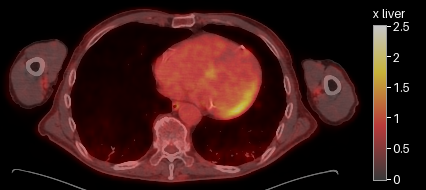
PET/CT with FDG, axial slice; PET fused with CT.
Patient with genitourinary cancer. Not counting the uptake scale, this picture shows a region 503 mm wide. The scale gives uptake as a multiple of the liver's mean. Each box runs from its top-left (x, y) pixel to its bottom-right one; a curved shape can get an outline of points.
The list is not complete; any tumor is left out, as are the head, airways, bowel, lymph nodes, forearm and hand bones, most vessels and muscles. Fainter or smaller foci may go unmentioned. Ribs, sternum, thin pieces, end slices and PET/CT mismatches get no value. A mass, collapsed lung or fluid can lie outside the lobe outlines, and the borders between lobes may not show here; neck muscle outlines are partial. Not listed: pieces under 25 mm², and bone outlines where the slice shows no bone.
Chest.
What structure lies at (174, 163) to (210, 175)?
Left deep back muscles, mean uptake 0.4 times the liver's.
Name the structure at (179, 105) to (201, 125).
Aorta, mean uptake 0.9 times the liver's.
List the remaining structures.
Left ventricle: (202, 57) to (256, 111); mean uptake 1.0 times the liver's
Myocardium: outline (240, 51) (252, 53) (260, 63) (262, 70) (260, 92) (255, 103) (244, 114) (234, 118) (216, 117) (208, 110) (208, 107) (228, 112) (246, 103) (256, 87) (256, 67) (247, 56) (241, 56) (222, 72) (206, 78) (201, 86) (198, 85) (197, 78) (224, 57); mean uptake 1.1 times the liver's
Left humerus: (324, 75) to (340, 95); mean uptake 0.2 times the liver's
Left lower lobe: (192, 113) to (278, 165); mean uptake 0.3 times the liver's
Right ventricle: (174, 33) to (242, 78); mean uptake 0.9 times the liver's
Inferior vena cava: (162, 90) to (180, 99)
Right humerus: (26, 57) to (44, 75); mean uptake 0.2 times the liver's
Left ribs: (262, 37) to (278, 58) and (284, 76) to (290, 94) and (285, 104) to (292, 118) and (276, 124) to (283, 139) and (186, 146) to (189, 151) and (259, 147) to (274, 163) and (215, 165) to (238, 172)
Right deep back muscles: (139, 162) to (168, 175); mean uptake 0.5 times the liver's
Left atrium: (192, 88) to (208, 106)
Left upper lobe: outline (206, 26) (242, 30) (254, 35) (266, 45) (277, 61) (282, 79) (284, 108) (279, 120) (266, 112) (240, 117) (252, 106) (259, 94) (262, 84) (260, 62) (242, 44) (220, 34) (206, 31) (203, 29); mean uptake 0.2 times the liver's
Vertebrae (parts of two levels): (150, 118) to (193, 166) and (169, 163) to (172, 178); mean uptake 0.6 times the liver's
Right ribs: (87, 28) to (109, 48) and (69, 70) to (75, 85) and (65, 95) to (70, 107) and (69, 118) to (75, 130) and (76, 142) to (87, 156) and (113, 161) to (139, 168)
Sternum: (172, 15) to (195, 27)
Right lower lobe: (71, 74) to (170, 163); mean uptake 0.2 times the liver's
Right atrium: (154, 51) to (195, 96); mean uptake 0.9 times the liver's
Right middle lobe: (77, 23) to (190, 89); mean uptake 0.1 times the liver's